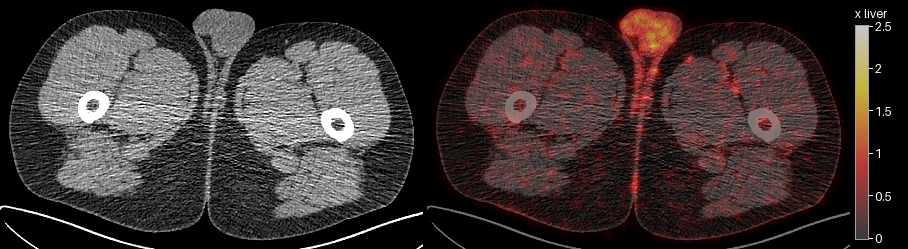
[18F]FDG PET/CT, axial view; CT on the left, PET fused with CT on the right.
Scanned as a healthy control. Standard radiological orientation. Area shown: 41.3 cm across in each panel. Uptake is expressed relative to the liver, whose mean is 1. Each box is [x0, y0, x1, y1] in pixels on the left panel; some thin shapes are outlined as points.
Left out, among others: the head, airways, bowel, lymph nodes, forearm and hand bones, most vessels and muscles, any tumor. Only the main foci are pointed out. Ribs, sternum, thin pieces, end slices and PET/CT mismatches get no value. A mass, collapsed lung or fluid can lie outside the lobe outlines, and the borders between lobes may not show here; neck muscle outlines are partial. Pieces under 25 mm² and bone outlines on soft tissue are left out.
Upper thighs.
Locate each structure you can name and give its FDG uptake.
[{"structure": "left gluteus maximus", "location": "[284, 150, 357, 212]", "uptake": "mean uptake 0.2 times the liver's"}, {"structure": "right gluteus maximus", "location": "[69, 136, 135, 191]", "uptake": "mean uptake 0.2 times the liver's"}, {"structure": "left femur", "location": "[320, 108, 353, 141]", "uptake": "mean uptake 0.3 times the liver's"}, {"structure": "right femur", "location": "[77, 90, 109, 122]", "uptake": "mean uptake 0.2 times the liver's"}]